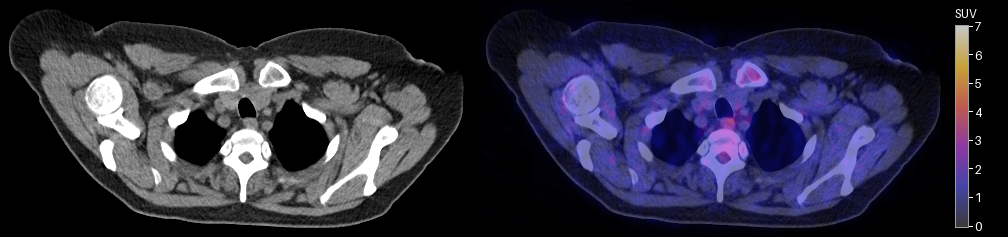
[18F]FDG PET/CT, axial slice; CT on the left, PET fused with CT on the right.
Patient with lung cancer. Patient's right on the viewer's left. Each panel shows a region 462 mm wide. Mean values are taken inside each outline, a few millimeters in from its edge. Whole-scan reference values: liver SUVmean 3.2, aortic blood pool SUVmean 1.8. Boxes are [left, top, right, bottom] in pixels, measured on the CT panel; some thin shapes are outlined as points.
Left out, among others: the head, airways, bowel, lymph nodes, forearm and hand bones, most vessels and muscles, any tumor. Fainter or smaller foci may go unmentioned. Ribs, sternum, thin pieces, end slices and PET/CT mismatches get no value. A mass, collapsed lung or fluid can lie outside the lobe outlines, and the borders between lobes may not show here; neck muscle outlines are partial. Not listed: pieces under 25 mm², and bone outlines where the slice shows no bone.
Lower neck and top of the chest.
Left upper lobe, [270, 101, 326, 169], SUVmean 0.7, well below the liver. Right upper lobe, [175, 112, 223, 163], SUVmean 0.8, well below the liver. Left thyroid lobe, [247, 89, 269, 109], SUVmean 1.6, below the liver. Right thyroid lobe at [223, 90, 246, 109]. The left deep back muscles are at [249, 172, 277, 199], SUVmean 1.1. The right deep back muscles are at [209, 167, 239, 196], SUVmean 1.0. Left clavicle, [259, 62, 290, 86], SUVmean 2.3. Right clavicle, [192, 69, 238, 93], SUVmean 1.5. Right humerus, [85, 75, 122, 115], SUVmean 1.1. The left scapula is at outline 384,125 394,128 396,137 379,152 373,177 374,190 364,194 364,179 355,176 323,201 322,197 330,187 361,164, SUVmean 1.3. The right scapula is at outline 120,107 122,116 134,123 139,132 131,139 116,140 112,151 113,170 105,164 99,147 115,133 96,116, SUVmean 1.1. Vertebrae (parts of two levels), [232, 129, 262, 142] and outline 233,146 259,146 260,157 266,163 246,180 245,200 241,200 240,175 231,165 224,163, SUVmean 1.5. Right ribs: [169, 110, 188, 126] and [220, 141, 230, 154] and [163, 143, 174, 160]. Left ribs: [303, 104, 325, 122] and [326, 137, 337, 160] and [262, 143, 270, 158].